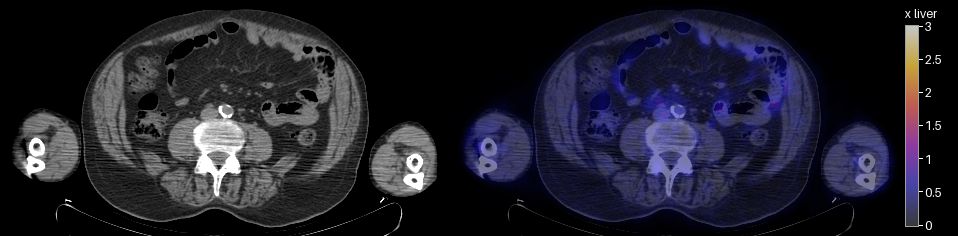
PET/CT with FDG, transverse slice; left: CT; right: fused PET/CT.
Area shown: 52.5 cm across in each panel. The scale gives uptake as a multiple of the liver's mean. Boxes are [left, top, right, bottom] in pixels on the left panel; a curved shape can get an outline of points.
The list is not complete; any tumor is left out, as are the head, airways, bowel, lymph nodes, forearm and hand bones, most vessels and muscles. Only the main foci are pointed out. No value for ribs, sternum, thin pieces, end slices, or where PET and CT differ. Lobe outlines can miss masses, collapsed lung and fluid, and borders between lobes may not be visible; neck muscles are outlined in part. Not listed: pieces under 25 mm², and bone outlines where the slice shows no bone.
Abdominal level.
Aorta: [220, 104, 232, 116]. IVC at [200, 107, 217, 120]. Left paraspinal muscles [224, 171, 273, 206]: about 0.2 x liver. Right paraspinal muscles [163, 172, 210, 204]: about 0.2 x liver. Left psoas muscle [246, 126, 270, 160]: about 0.2 x liver. Right psoas muscle, [169, 119, 194, 158], about 0.3 x liver. Vertebrae (parts of two levels) at [194, 121, 241, 172] and outline 207,162 211,163 217,171 227,162 231,163 234,169 233,172 227,171 222,176 217,195 214,192 213,175 208,171 202,171.